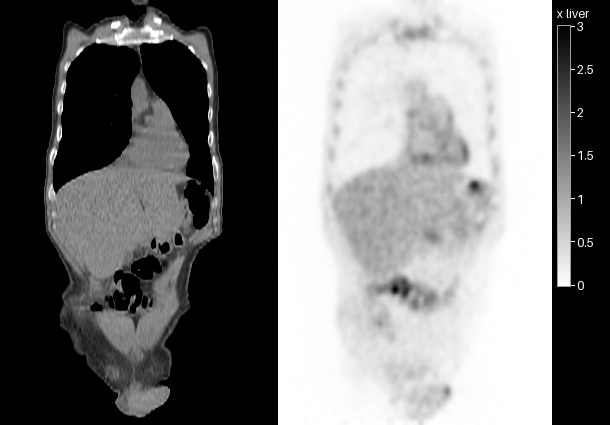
18F-FDG PET/CT, coronal reformat; left: CT; right: PET, darker meaning more uptake.
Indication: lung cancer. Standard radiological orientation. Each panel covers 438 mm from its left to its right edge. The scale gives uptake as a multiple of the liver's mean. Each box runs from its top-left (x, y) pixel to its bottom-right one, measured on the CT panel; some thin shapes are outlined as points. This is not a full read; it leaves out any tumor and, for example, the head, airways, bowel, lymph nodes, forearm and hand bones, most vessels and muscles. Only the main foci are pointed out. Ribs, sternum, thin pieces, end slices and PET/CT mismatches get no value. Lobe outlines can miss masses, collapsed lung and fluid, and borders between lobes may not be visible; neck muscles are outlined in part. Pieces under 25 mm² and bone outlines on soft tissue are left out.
The plane lies in the front part of the trunk.
Anatomy and uptake:
- Gallbladder: (123, 253) to (132, 265)
- Liver: (56, 166) to (184, 277); here 1.0 times the whole liver's mean
- Left lower lobe: (201, 178) to (212, 193)
- Right lower lobe: (53, 147) to (121, 190); mean uptake 0.2 times the liver's
- Right middle lobe: (60, 109) to (129, 152); mean uptake 0.2 times the liver's
- Left upper lobe: (141, 41) to (211, 177); mean uptake 0.2 times the liver's
- Right upper lobe: (64, 44) to (138, 115); mean uptake 0.2 times the liver's
- Stomach: (149, 231) to (182, 252) and (180, 200) to (189, 227); mean uptake 0.8 times the liver's
- Myocardium: (160, 134) to (191, 168)
- Right atrium: (124, 112) to (138, 158)
- Left ventricle: (170, 141) to (187, 165); mean uptake 1.1 times the liver's
- Right ventricle: (130, 106) to (178, 168); mean uptake 1.0 times the liver's
- Aorta: (132, 78) to (146, 111)
- Pulmonary artery: (152, 100) to (165, 108)
- Left clavicle: (155, 19) to (159, 24)
- Right clavicle: (112, 22) to (118, 27)
- Sternum: (116, 25) to (158, 43)
- Right ribs: (76, 47) to (82, 55) and (65, 62) to (69, 71) and (62, 81) to (65, 93) and (58, 103) to (62, 111) and (57, 128) to (61, 140) and (50, 150) to (55, 161) and (50, 184) to (52, 190)
- Left ribs: (189, 47) to (193, 52) and (202, 62) to (206, 68) and (207, 84) to (210, 96) and (208, 109) to (211, 121) and (208, 131) to (212, 146) and (212, 159) to (217, 177)
There is a focus of increased uptake in the left lung field, in or next to the left lower lobe (peak uptake 2.6 times the liver's mean), at (193, 181) to (203, 190).
There is increased uptake outside the named organs at (113, 281) to (131, 296) (peak over 3 x liver, where the scale ends).